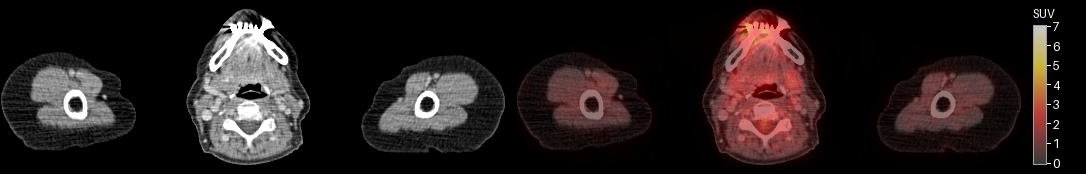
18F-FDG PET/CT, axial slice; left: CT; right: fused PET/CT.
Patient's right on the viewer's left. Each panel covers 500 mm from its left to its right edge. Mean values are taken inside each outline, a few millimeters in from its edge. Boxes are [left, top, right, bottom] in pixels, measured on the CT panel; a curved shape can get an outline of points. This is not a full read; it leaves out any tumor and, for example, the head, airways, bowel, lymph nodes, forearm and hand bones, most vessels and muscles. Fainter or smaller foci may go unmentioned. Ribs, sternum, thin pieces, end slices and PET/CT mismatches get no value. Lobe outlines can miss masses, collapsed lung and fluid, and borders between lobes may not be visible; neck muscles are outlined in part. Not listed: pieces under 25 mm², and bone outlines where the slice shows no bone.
Level of the middle cervical spine.
On this slice:
- Left humerus: [415, 91, 439, 118]; SUVmean 0.5
- Right humerus: [64, 89, 87, 119]; SUVmean 0.6
- Cervical vertebrae (parts of two levels): [237, 100, 257, 117] and outline 269,118 273,120 273,129 263,129 258,132 251,140 250,146 242,134 234,129 224,128 223,125 224,120 231,120 241,132 253,135 263,121